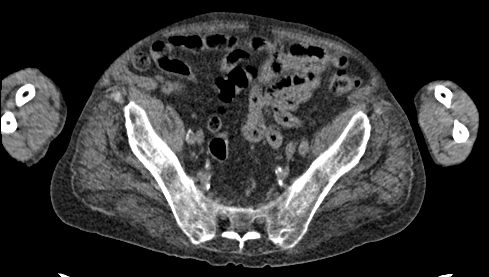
Transverse CT slice, soft-tissue window.
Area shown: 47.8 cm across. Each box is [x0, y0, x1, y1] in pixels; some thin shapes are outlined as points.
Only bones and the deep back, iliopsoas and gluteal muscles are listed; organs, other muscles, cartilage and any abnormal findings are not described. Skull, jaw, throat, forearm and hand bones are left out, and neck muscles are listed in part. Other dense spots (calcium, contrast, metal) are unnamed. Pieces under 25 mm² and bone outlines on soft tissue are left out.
Pelvic level.
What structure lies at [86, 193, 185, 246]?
Right gluteus maximus.
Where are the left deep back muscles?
At [249, 242, 271, 255].
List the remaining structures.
Left gluteus maximus: [308, 205, 380, 244]
Left hip bone: outline 358,111 367,116 370,125 364,152 331,185 299,240 293,246 284,247 281,239 288,233 289,205 297,180 334,143
Right gluteus medius: outline 91,119 100,122 106,155 118,167 153,188 159,194 156,198 133,189 84,187 81,147 84,127
Right iliopsoas: [131, 90, 183, 147]
Sacrum: outline 295,182 293,196 288,202 287,229 280,233 277,243 269,238 268,219 261,215 255,216 250,224 259,236 244,240 240,247 236,238 221,235 231,226 231,221 220,210 213,216 214,235 204,240 203,230 197,226 195,190 211,204 259,210 285,196
Left gluteus medius: [326, 139, 407, 207]
Left gluteus minimus: outline 378,120 388,120 396,128 396,133 385,144 374,167 341,184 343,174 365,158
Left iliopsoas: outline 358,100 364,100 364,109 351,117 331,143 320,152 312,152 315,131 338,111
Right ilium: outline 129,102 145,111 154,132 171,148 183,173 193,184 196,202 193,238 197,243 181,229 157,180 132,150 124,115
Right gluteus minimus: outline 107,105 113,105 119,113 123,138 150,173 150,179 143,178 123,163 112,150 103,121
Right deep back muscles: [209, 239, 234, 253]